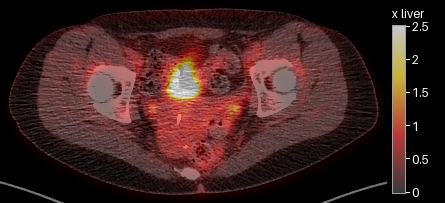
PET/CT with FDG, transverse slice; PET fused with CT.
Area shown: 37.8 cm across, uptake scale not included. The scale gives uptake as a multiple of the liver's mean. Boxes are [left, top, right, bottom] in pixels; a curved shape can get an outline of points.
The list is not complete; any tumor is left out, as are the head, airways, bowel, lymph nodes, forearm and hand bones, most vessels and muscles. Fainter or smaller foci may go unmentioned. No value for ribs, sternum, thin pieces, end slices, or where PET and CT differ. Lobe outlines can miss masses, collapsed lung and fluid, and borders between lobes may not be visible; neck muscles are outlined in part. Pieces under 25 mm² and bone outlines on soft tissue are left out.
Pelvis.
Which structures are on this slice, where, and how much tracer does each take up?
| Structure | Location | Uptake |
|---|---|---|
| left external iliac or femoral artery | [252, 42, 259, 49] | - |
| right external iliac or femoral artery | [125, 48, 133, 53] | - |
| left external iliac or femoral vein | [243, 48, 254, 61] | - |
| right external iliac or femoral vein | [131, 53, 142, 66] | - |
| left gluteus maximus | outline 342,88 344,112 333,127 280,147 248,169 236,173 221,172 221,165 258,134 317,110 | mean uptake 0.2 times the liver's |
| right gluteus maximus | outline 41,91 74,119 124,134 167,165 170,175 165,178 154,175 52,132 41,119 38,104 | mean uptake 0.2 times the liver's |
| left gluteus medius | [305, 48, 341, 112] | mean uptake 0.2 times the liver's |
| right gluteus medius | [40, 48, 80, 115] | mean uptake 0.3 times the liver's |
| left gluteus minimus | [295, 48, 314, 106] | - |
| right gluteus minimus | outline 72,71 77,73 79,89 83,99 93,110 84,107 75,98 69,83 69,74 | - |
| left iliopsoas | [257, 28, 296, 58] | mean uptake 0.3 times the liver's |
| right iliopsoas | [94, 33, 130, 66] | mean uptake 0.3 times the liver's |
| left ilium and acetabulum | [251, 60, 296, 116] | mean uptake 0.4 times the liver's |
| right ilium and acetabulum | [91, 65, 134, 123] | mean uptake 0.4 times the liver's |
| coccyx or lowest sacrum | [181, 168, 199, 180] | - |
| left femur | [272, 69, 298, 91] | - |
| right femur | [85, 74, 114, 100] | mean uptake 0.1 times the liver's |
Further areas of uptake in the abdomen or pelvis: [169, 63, 198, 97]; peak above 2.5 times the liver's mean, the top of the scale.